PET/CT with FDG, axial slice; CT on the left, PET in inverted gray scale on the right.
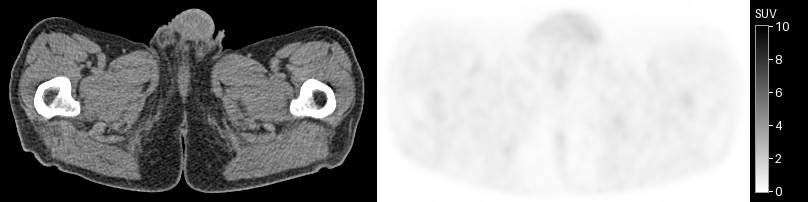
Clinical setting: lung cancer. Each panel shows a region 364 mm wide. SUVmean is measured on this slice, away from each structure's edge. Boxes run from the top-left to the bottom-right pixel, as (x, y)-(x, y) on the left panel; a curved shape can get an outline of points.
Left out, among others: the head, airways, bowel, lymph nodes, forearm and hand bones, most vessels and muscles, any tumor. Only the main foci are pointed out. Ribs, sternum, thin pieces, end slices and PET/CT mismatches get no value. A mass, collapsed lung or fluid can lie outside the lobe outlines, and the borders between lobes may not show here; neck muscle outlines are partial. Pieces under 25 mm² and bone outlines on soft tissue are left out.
Level of the upper thighs, below the pelvic bones.
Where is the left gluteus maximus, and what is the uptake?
At (228, 126)-(327, 177); mean SUV 0.6.
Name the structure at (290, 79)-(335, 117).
Left femur, mean SUV 0.8.
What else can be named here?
Right gluteus maximus: (42, 124)-(135, 174); mean SUV 0.6
Right femur: (34, 76)-(79, 117); mean SUV 0.7